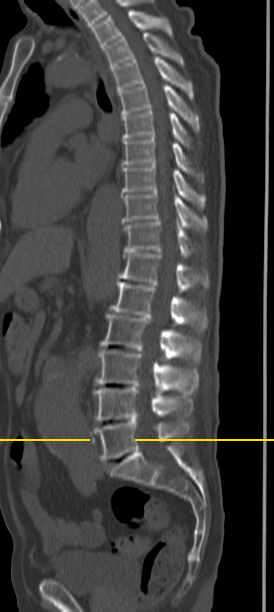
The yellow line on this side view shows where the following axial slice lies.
The slice is at L5.
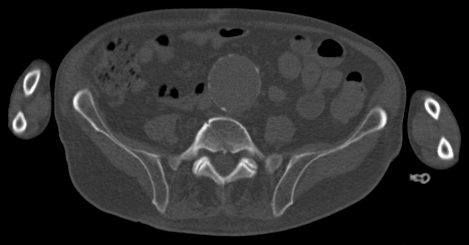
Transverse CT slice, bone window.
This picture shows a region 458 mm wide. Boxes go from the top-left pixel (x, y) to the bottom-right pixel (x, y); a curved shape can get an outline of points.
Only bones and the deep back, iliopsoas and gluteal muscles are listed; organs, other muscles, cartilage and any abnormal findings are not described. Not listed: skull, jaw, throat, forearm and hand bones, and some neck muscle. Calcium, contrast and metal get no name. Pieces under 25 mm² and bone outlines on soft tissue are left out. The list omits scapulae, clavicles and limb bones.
| Structure | Location |
|---|---|
| L5 | (182, 118) to (262, 158) and (197, 161) to (253, 183) |
| left pelvic bone | outline (376, 105) (381, 105) (387, 115) (384, 126) (339, 151) (311, 161) (294, 185) (291, 204) (281, 215) (274, 217) (272, 195) (292, 155) (336, 147) (357, 131) (369, 110) |
| right pelvic bone | outline (83, 87) (90, 90) (97, 114) (112, 135) (138, 150) (159, 155) (168, 185) (167, 206) (162, 214) (152, 203) (154, 190) (142, 162) (97, 131) (75, 109) (72, 98) |
| sacrum | (265, 155) to (282, 172) and (168, 156) to (181, 169) |
| left paraspinal muscles | (231, 184) to (267, 218) |
| right paraspinal muscles | (171, 176) to (218, 218) |
| left gluteus medius | outline (368, 135) (375, 135) (375, 146) (355, 167) (328, 178) (310, 191) (299, 192) (300, 181) (317, 162) (342, 152) |
| right gluteus medius | outline (82, 122) (141, 165) (150, 184) (147, 191) (98, 149) (83, 132) |
| left psoas muscle | (263, 116) to (293, 143) |
| left iliacus muscle | (295, 142) to (330, 151) |
| right psoas muscle | (146, 115) to (176, 141) |
| right iliacus muscle | (117, 135) to (150, 147) |